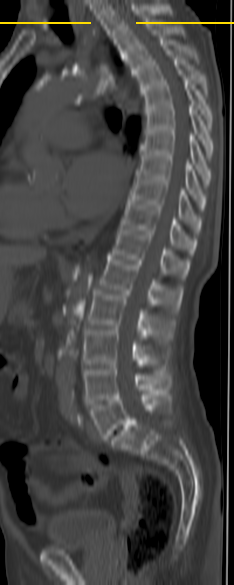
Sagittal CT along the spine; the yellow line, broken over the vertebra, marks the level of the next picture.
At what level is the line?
Level: T2.
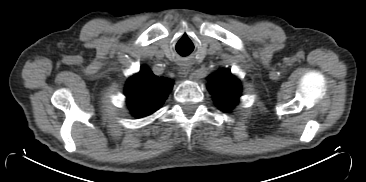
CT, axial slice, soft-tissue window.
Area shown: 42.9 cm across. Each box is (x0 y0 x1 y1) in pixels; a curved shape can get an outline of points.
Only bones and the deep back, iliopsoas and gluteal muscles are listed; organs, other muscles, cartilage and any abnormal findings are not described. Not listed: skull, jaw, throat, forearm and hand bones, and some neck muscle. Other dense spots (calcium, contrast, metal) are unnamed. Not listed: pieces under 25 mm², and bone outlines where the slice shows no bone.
T2 vertebra: (174 81 203 101). The part of T3 is at outline 176,105 187,120 193,117 199,106 204,106 221,123 216,125 203,120 195,121 188,135 180,122 160,120. The left 1st rib is at (231 67 243 78). The left 2nd rib is at (240 96 252 107). Left 3rd rib: (223 115 231 121). Right 1st rib: (125 63 138 76). Right 2nd rib: (113 94 124 107). Right 3rd rib: outline 164,107 168,108 164,113 139,127 129,127 123,122 144,118. Left clavicle at (201 24 243 50). Right clavicle at (134 24 167 47). The left humerus is at (296 70 326 105). The left scapula is at (276 94 312 115) and (301 121 321 140). Right scapula: (51 88 92 150). Left deep back muscles at (194 123 220 144). The right deep back muscles are at (154 122 183 145).